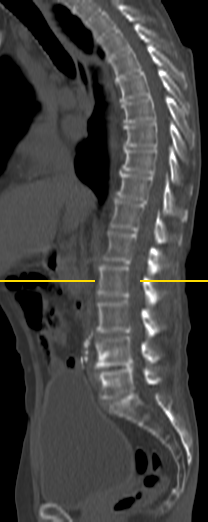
The yellow line on this side view shows where the following axial slice lies.
The slice is at L2.
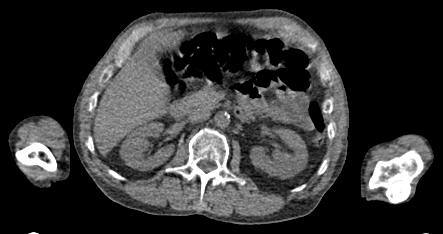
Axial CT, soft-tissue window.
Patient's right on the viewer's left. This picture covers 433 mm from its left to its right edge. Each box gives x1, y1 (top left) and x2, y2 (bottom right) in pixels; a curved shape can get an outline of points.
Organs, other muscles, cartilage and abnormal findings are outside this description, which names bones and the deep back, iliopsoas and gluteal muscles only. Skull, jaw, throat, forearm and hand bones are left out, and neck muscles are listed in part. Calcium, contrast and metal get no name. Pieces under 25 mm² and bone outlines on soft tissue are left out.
L2 vertebra at outline 203,129 225,136 228,146 226,169 243,183 235,180 216,182 214,177 210,177 203,187 201,199 203,184 200,175 193,174 189,179 180,172 166,169 182,167 189,162 190,141. Left 9th rib: x1=323 y1=99 x2=331 y2=111. Left 10th rib: x1=327 y1=123 x2=334 y2=137. The left 11th rib is at x1=318 y1=159 x2=328 y2=174. Left 12th rib: x1=292 y1=184 x2=305 y2=191. Right 10th rib: x1=90 y1=92 x2=98 y2=109. Right 11th rib at x1=86 y1=136 x2=92 y2=149. The right 12th rib is at x1=109 y1=170 x2=123 y2=179. Left humerus at x1=369 y1=151 x2=422 y2=188. Right humerus: x1=16 y1=142 x2=56 y2=171. Left deep back muscles at x1=207 y1=184 x2=277 y2=214. The right deep back muscles are at x1=132 y1=178 x2=197 y2=208. The left psoas is at x1=232 y1=143 x2=238 y2=169. Right psoas at x1=175 y1=141 x2=183 y2=163.